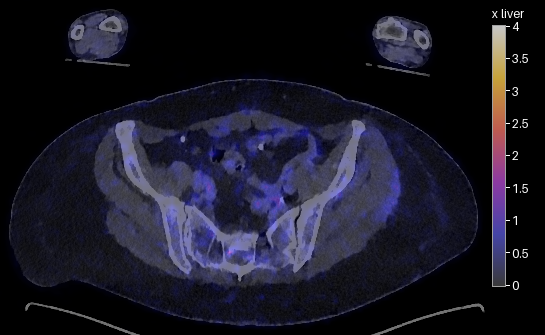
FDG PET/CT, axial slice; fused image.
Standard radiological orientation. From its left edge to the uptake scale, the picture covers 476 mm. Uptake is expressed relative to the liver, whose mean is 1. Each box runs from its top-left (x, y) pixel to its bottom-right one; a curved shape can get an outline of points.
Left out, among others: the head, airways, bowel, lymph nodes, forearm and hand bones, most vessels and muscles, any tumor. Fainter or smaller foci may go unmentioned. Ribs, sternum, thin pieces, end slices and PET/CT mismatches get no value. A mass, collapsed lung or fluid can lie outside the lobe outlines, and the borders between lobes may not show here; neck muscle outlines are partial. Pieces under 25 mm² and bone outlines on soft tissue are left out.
The slice passes through the pelvis.
The left iliac artery is at (284, 171) to (291, 178). Right iliac artery at (192, 171) to (199, 179). Left iliac vein: (283, 179) to (294, 193). The right iliac vein is at (192, 179) to (203, 192). The left paraspinal muscles are at (248, 270) to (274, 283). Right paraspinal muscles, (201, 268) to (233, 284), about 0.2 x liver. The left gluteus maximus is at outline (378, 211) (384, 211) (382, 223) (364, 243) (320, 272) (304, 273) (324, 244), about 0.2 x liver. Right gluteus maximus, outline (109, 210) (125, 217) (138, 233) (156, 245) (171, 262) (173, 270) (160, 269) (123, 243) (107, 226) (106, 213), about 0.2 x liver. Left gluteus medius outline (375, 140) (384, 144) (390, 157) (396, 182) (393, 196) (387, 203) (371, 207) (320, 238) (321, 224) (329, 211) (371, 178): about 0.2 x liver. The right gluteus medius is at outline (98, 160) (105, 162) (117, 179) (156, 213) (163, 228) (162, 243) (155, 241) (101, 192) (95, 175), about 0.1 x liver. The left gluteus minimus is at outline (365, 134) (370, 134) (373, 139) (373, 152) (364, 183) (348, 195) (335, 199) (354, 175) (358, 142), about 0.3 x liver. The right gluteus minimus is at outline (112, 140) (116, 142) (126, 175) (140, 192) (124, 183) (118, 175) (112, 156). The left iliopsoas muscle is at outline (346, 131) (351, 134) (350, 144) (331, 183) (317, 195) (301, 198) (289, 179) (292, 170) (300, 162) (320, 167), about 0.2 x liver. Right iliopsoas muscle (137, 150) to (191, 196): about 0.2 x liver. Left iliac bone outline (353, 121) (361, 121) (364, 126) (355, 150) (354, 174) (321, 210) (311, 257) (295, 271) (296, 221) (301, 206) (332, 183) (350, 143): about 0.4 x liver. The right iliac bone is at outline (126, 120) (134, 123) (131, 142) (146, 180) (159, 193) (177, 198) (183, 204) (182, 235) (188, 272) (179, 269) (169, 255) (158, 202) (138, 188) (124, 168) (123, 149) (115, 126), about 0.4 x liver. Sacrum (184, 207) to (297, 281): about 0.5 x liver.